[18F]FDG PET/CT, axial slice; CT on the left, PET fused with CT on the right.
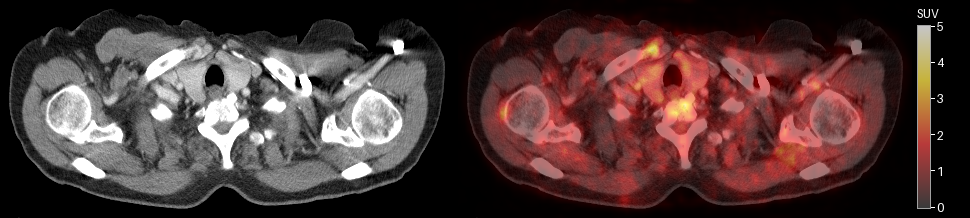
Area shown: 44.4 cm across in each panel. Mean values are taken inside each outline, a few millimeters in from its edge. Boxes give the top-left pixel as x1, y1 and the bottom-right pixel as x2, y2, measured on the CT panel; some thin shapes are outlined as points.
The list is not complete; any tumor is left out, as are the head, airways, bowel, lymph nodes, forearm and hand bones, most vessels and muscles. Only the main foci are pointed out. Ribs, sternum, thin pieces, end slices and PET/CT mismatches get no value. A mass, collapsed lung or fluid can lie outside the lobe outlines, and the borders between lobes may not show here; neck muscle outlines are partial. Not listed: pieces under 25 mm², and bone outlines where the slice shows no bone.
Level of the thoracic inlet.
Left lobe of the thyroid x1=222 y1=62 x2=249 y2=91: mean SUV 1.7. Right lobe of the thyroid, x1=180 y1=63 x2=207 y2=99, mean SUV 2.1. The left paraspinal muscles are at x1=234 y1=139 x2=257 y2=164, mean SUV 0.8. Right paraspinal muscles, x1=187 y1=139 x2=219 y2=166, mean SUV 1.1. Left clavicle, x1=262 y1=57 x2=294 y2=85, mean SUV 0.8. Right clavicle x1=146 y1=46 x2=200 y2=79: mean SUV 1.3. The left humerus is at x1=352 y1=90 x2=401 y2=144, mean SUV 0.9. Right humerus x1=47 y1=86 x2=91 y2=137: mean SUV 0.8. The left scapula is at x1=321 y1=116 x2=367 y2=146 and x1=342 y1=162 x2=369 y2=179, mean SUV 1.3. The right scapula is at x1=69 y1=118 x2=121 y2=142 and x1=74 y1=158 x2=105 y2=178, mean SUV 1.2. The vertebrae (parts of two levels) are at outline 227,98 233,99 237,117 217,120 208,126 223,136 238,121 248,124 231,142 228,152 230,168 224,166 220,147 198,131 198,125 204,123 207,107 and x1=251 y1=133 x2=262 y2=143, mean SUV 2.6. Right rib at x1=151 y1=105 x2=171 y2=118. Left ribs: x1=264 y1=99 x2=285 y2=111 and x1=264 y1=130 x2=271 y2=137.